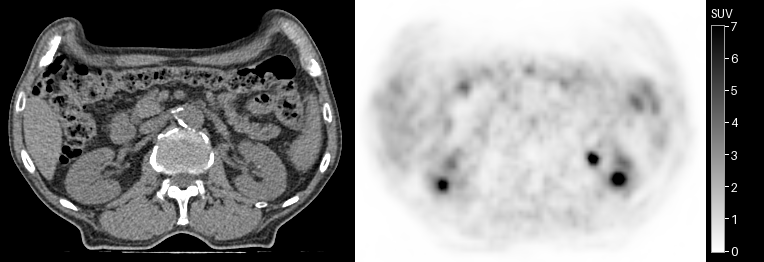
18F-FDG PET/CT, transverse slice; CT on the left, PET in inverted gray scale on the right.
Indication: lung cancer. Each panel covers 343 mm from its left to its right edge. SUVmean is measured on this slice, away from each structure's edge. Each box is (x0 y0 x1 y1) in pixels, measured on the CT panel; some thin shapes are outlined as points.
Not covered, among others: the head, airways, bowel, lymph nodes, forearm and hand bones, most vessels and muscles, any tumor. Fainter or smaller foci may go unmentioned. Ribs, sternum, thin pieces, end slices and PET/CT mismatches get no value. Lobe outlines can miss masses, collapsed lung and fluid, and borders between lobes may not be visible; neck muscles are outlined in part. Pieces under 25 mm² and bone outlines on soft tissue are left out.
The slice passes through the abdomen.
The left kidney is at (236 141 286 198), mean SUV 2.9. Right kidney (65 147 119 203): mean SUV 2.8. Liver (23 96 61 178): mean SUV 1.9. Pancreas, (225 107 279 140) and (130 91 161 121), mean SUV 1.4. The spleen is at (291 95 321 169). Aorta (176 104 202 126): mean SUV 1.3. IVC at (139 118 159 134). The left paraspinal muscles are at (191 196 256 235), mean SUV 1.1. Right paraspinal muscles (103 198 175 235): mean SUV 0.9. Left psoas muscle: (211 156 225 183). Right psoas muscle: (142 159 153 181). Vertebrae (parts of two levels) at (159 128 176 137) and (150 148 159 170) and (157 179 169 198) and (197 181 204 194) and (168 185 196 223). Right ribs: (17 91 24 109) and (22 150 33 170) and (60 199 75 209). The left ribs are at (311 59 319 75) and (323 104 330 121) and (320 153 329 170) and (283 196 298 206) and (256 202 266 206).
On PET there is increased uptake at (232 152 243 165) and (254 171 272 186), in or next to the left kidney (highest among them: peak above the display maximum of SUV 7). On PET there is increased uptake at (80 177 93 191), in or next to the right kidney (peak above the display maximum of SUV 7).